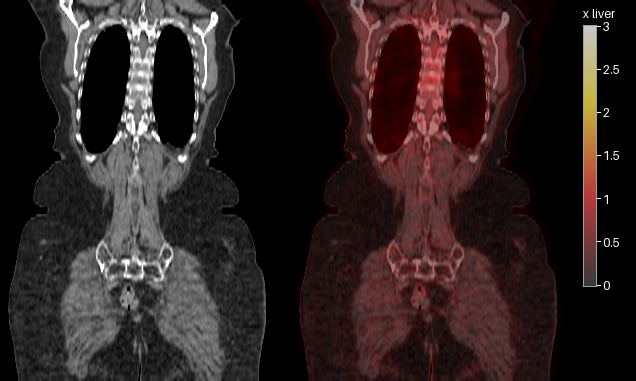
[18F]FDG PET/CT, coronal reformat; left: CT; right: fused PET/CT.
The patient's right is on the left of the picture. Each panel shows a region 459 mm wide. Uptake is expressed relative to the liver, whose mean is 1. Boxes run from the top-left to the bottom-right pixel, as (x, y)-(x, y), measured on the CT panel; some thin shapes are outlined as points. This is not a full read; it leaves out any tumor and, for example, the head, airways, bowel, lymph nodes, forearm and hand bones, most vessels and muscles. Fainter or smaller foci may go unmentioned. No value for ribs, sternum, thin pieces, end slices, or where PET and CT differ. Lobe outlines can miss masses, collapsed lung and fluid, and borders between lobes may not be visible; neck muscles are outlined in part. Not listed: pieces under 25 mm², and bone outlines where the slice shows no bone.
The plane lies in the back part of the trunk.
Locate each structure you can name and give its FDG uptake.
| Structure | Location | Uptake |
|---|---|---|
| lower lobe of the left lung | (153, 56)-(193, 146) | about 0.3 x liver |
| lower lobe of the right lung | (81, 56)-(129, 152) | about 0.3 x liver |
| upper lobe of the left lung | (156, 25)-(192, 65) | about 0.3 x liver |
| upper lobe of the right lung | (85, 25)-(129, 77) | about 0.3 x liver |
| left paraspinal muscles | (138, 141)-(171, 258) and (146, 0)-(162, 21) | about 0.4 x liver |
| right paraspinal muscles | (93, 141)-(132, 258) and (123, 0)-(138, 21) | about 0.4 x liver |
| left gluteus maximus | (157, 250)-(216, 380) | about 0.3 x liver |
| right gluteus maximus | (65, 247)-(117, 374) | about 0.3 x liver |
| left iliac bone | (159, 244)-(172, 268) | about 0.4 x liver |
| right iliac bone | (96, 244)-(110, 271) | about 0.5 x liver |
| sacrum | (105, 253)-(163, 280) | about 0.4 x liver |
| left scapula | outline (212, 12) (215, 12) (216, 16) (214, 27) (212, 27) (211, 30) (209, 30) (208, 33) (206, 33) (203, 37) (205, 44) (206, 77) (204, 86) (202, 86) (205, 74) (204, 47) (201, 37) (198, 33) (196, 33) (195, 30) (193, 30) (193, 28) (200, 28) (201, 31) (205, 31) (208, 27) | - |
| right scapula | outline (60, 0) (71, 0) (72, 15) (78, 25) (84, 25) (85, 22) (89, 22) (88, 27) (84, 27) (80, 31) (77, 41) (76, 77) (74, 74) (74, 59) (78, 31) (68, 18) (67, 12) (61, 8) | - |
| vertebrae (parts of 12 levels) | (141, 3)-(144, 15) and (138, 16)-(147, 24) and (125, 19)-(160, 33) and (133, 31)-(139, 40) and (148, 34)-(154, 43) and (133, 47)-(141, 61) and (143, 47)-(151, 61) and (131, 59)-(150, 74) and (129, 75)-(148, 86) and (129, 87)-(148, 102) and (129, 100)-(134, 108) and (141, 103)-(146, 108) and (126, 112)-(134, 133) and (137, 112)-(148, 133) and (122, 134)-(126, 140) and (132, 137)-(138, 152) and (133, 156)-(137, 168) | about 0.9 x liver |
| right ribs | (100, 19)-(125, 27) and (89, 34)-(98, 43) and (128, 34)-(132, 40) and (130, 44)-(133, 52) and (85, 50)-(89, 55) and (81, 62)-(85, 68) and (79, 75)-(82, 80) and (78, 91)-(81, 99) and (76, 109)-(79, 121) and (122, 112)-(126, 121) and (113, 131)-(121, 143) and (76, 134)-(80, 143) and (86, 153)-(94, 161) | - |
| left ribs | (160, 19)-(183, 27) and (156, 31)-(159, 36) and (188, 37)-(194, 43) and (152, 47)-(155, 52) and (192, 50)-(196, 55) and (194, 62)-(197, 71) and (195, 78)-(198, 83) and (195, 91)-(197, 102) and (149, 100)-(151, 105) and (194, 112)-(197, 121) and (149, 112)-(153, 121) and (152, 131)-(159, 140) and (190, 134)-(195, 143) and (179, 156)-(186, 161) | - |